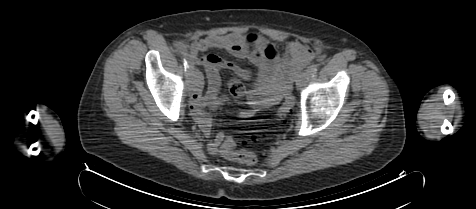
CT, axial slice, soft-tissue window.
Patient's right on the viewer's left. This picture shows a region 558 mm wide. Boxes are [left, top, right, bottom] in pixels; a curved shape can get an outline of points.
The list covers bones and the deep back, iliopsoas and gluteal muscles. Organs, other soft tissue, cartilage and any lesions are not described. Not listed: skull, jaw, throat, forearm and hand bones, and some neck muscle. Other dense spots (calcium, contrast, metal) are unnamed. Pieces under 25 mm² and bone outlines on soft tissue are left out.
The slice passes through the pelvis.
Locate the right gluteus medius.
At [103, 48, 138, 113].
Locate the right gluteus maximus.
Outline 107,105 134,117 167,138 192,158 199,174 190,174 122,139 108,115.
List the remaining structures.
Left gluteus maximus: outline 376,129 378,136 373,147 354,159 289,178 273,179 271,176 286,162 316,146 337,143
Left iliopsoas muscle: [315, 53, 348, 81]
Right gluteus minimus: outline 137,44 143,51 140,61 142,81 157,111 144,103 131,80 128,61
Left gluteus minimus: outline 354,70 359,74 359,103 347,120 326,131 351,93
Left gluteus medius: outline 365,71 375,74 384,89 378,127 328,138 330,134 352,123 361,113 364,89 360,74
Right iliopsoas muscle: [149, 35, 181, 75]
Right iliac bone: [145, 51, 182, 120]
Left iliac bone and acetabulum: [300, 71, 348, 134]
Sacrum: [202, 165, 265, 182]